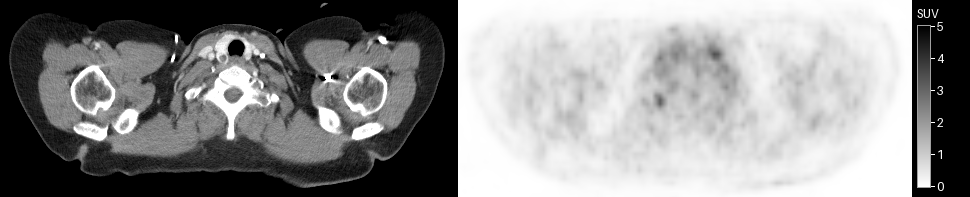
FDG PET/CT, axial view; CT on the left, PET in inverted gray scale on the right.
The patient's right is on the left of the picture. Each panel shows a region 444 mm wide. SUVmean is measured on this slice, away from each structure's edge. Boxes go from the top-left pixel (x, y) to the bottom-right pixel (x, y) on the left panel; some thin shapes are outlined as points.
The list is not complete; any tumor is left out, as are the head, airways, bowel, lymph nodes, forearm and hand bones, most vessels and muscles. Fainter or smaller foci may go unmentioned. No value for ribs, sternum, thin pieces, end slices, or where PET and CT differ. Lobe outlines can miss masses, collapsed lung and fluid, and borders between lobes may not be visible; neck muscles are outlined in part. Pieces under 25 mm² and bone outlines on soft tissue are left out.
The slice passes through the thoracic inlet.
| Structure | Location | Uptake |
|---|---|---|
| left thyroid lobe | (230, 35) to (254, 59) | - |
| right thyroid lobe | (215, 35) to (229, 60) | - |
| left deep back muscles | (237, 108) to (262, 136) | SUVmean 1.1 |
| right deep back muscles | (199, 106) to (224, 135) | SUVmean 0.9 |
| left clavicle | (318, 107) to (340, 131) | SUVmean 0.5 |
| right clavicle | (114, 110) to (138, 132) | SUVmean 0.9 |
| left humerus | (343, 67) to (386, 117) | SUVmean 0.7 |
| right humerus | (70, 65) to (114, 115) | SUVmean 0.8 |
| left scapula | (353, 122) to (381, 140) | SUVmean 0.7 |
| right scapula | (76, 123) to (106, 140) | SUVmean 0.8 |
| vertebrae (parts of two levels) | (219, 66) to (250, 85) and outline (217, 79) (227, 86) (222, 96) (231, 105) (242, 98) (243, 88) (264, 92) (270, 100) (267, 105) (248, 102) (236, 112) (233, 138) (228, 138) (226, 112) (211, 99) (199, 99) (200, 94) (215, 87) | SUVmean 1.3 |
| right rib | (185, 88) to (201, 98) | - |
| left rib | (270, 94) to (278, 100) | - |